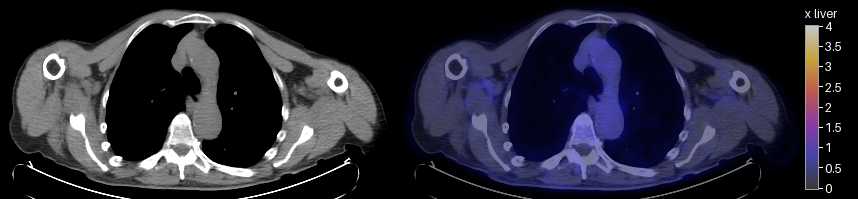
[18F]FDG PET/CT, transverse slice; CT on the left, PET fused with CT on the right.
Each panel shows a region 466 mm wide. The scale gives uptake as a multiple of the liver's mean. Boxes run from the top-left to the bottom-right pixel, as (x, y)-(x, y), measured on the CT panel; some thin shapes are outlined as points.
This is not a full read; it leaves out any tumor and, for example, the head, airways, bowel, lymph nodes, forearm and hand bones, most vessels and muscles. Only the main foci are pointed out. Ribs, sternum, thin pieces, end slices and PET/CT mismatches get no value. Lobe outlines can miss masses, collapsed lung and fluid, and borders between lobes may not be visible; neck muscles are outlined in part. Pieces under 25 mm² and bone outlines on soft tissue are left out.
Chest.
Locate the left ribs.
At (236, 23)-(252, 34) and (274, 72)-(282, 88) and (282, 107)-(287, 120) and (277, 131)-(285, 141) and outline (197, 142) (200, 150) (211, 161) (222, 166) (251, 170) (252, 174) (236, 175) (214, 166) (210, 167) (196, 154) (194, 147) and (265, 149)-(275, 159).
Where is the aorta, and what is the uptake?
At (193, 95)-(221, 139) and (189, 43)-(219, 76); mean uptake 0.8 times the liver's.
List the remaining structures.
Sternum: (174, 13)-(213, 24)
Right deep back muscles: (154, 163)-(177, 178); mean uptake 0.5 times the liver's
Right lower lobe: outline (165, 133) (160, 146) (150, 155) (136, 158) (135, 160) (122, 157) (124, 154) (147, 149)
Right scapula: outline (79, 114) (83, 116) (88, 145) (94, 156) (106, 165) (105, 170) (91, 156) (82, 133) (74, 128) (71, 123) (72, 115)
Right ribs: (127, 23)-(146, 45) and (103, 92)-(107, 106) and (101, 123)-(106, 132) and (102, 143)-(109, 150) and (140, 145)-(166, 168) and (110, 157)-(121, 165)
Left deep back muscles: (186, 166)-(208, 180)
Right humerus: (43, 53)-(64, 79); mean uptake 0.3 times the liver's
Right upper lobe: (106, 24)-(191, 156); mean uptake 0.2 times the liver's
Left scapula: outline (305, 126) (311, 128) (311, 135) (306, 140) (297, 144) (284, 162) (275, 165) (276, 162) (288, 153) (298, 140)
Left humerus: (328, 71)-(347, 91); mean uptake 0.2 times the liver's
Left lower lobe: (203, 126)-(262, 166); mean uptake 0.3 times the liver's
Left upper lobe: (206, 25)-(281, 153); mean uptake 0.2 times the liver's
Vertebrae (parts of three levels): (174, 114)-(187, 120) and (169, 120)-(195, 145) and outline (170, 150) (179, 158) (184, 158) (192, 151) (195, 159) (201, 162) (207, 168) (207, 171) (203, 171) (193, 163) (184, 164) (180, 161) (167, 161) (166, 155) and (176, 162)-(183, 177); mean uptake 0.8 times the liver's